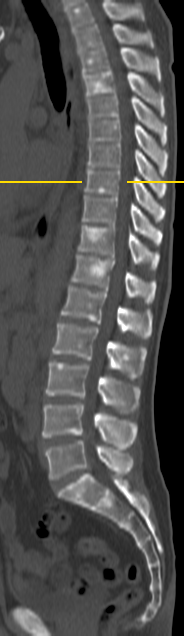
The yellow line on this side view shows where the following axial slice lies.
The slice is at T9.
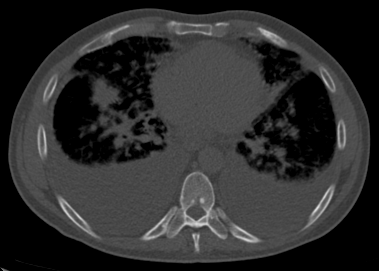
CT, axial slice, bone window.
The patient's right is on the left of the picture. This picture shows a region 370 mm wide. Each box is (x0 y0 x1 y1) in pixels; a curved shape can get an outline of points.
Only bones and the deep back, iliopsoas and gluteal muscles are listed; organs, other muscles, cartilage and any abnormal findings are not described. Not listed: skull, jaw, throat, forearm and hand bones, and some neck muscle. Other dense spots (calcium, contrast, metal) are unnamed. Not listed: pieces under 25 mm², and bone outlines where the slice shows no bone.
Part of T8: (192 233 199 249). T9 vertebra: (166 172 226 238). The left 5th rib is at (260 28 286 47). The left 6th rib is at (320 67 335 92). Left 7th rib at (337 119 344 149). The left 8th rib is at outline 331,185 333,190 329,203 309,226 300,230 308,223 314,208 322,200 323,195. The left 9th rib is at (229 223 258 241) and (216 208 226 219). Right 5th rib at outline 119,28 121,29 110,34 110,43 88,52 79,52 80,48 89,42. Right 6th rib at (43 74 56 103). The right 7th rib is at (37 125 47 160). The right 8th rib is at outline 59,196 72,207 99,238 88,234 68,217 60,206. Right 9th rib at outline 173,207 176,207 177,210 163,233 148,240 142,238. Sternum: (175 23 212 34). Left deep back muscles at (200 231 239 252). Right deep back muscles: (154 231 192 250).